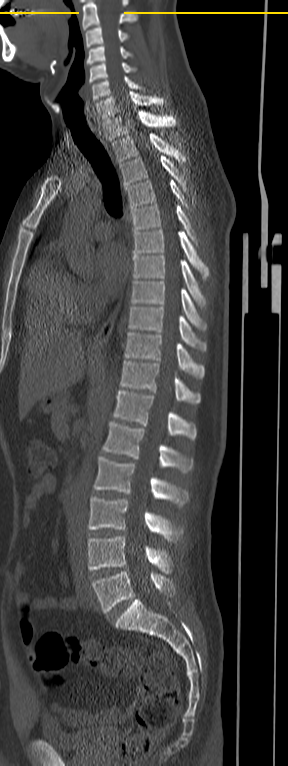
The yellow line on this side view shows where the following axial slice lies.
The slice is at C2.
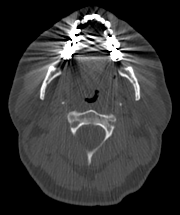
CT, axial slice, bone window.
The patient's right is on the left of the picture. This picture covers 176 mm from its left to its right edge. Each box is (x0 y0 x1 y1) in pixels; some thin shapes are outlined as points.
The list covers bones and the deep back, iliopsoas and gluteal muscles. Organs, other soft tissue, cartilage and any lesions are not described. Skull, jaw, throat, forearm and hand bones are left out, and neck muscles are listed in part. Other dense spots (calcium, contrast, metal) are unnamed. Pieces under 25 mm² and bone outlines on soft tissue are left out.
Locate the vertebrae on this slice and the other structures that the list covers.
C2 vertebra at (67 109 116 139) and (87 151 92 164).